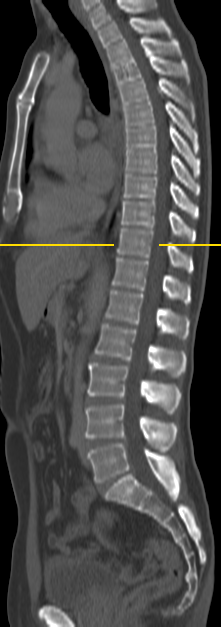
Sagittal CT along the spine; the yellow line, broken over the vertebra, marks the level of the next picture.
Level: T11.
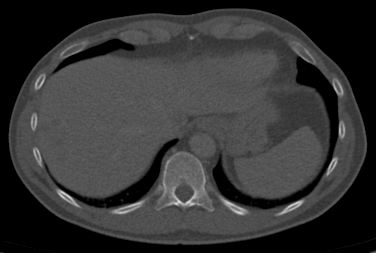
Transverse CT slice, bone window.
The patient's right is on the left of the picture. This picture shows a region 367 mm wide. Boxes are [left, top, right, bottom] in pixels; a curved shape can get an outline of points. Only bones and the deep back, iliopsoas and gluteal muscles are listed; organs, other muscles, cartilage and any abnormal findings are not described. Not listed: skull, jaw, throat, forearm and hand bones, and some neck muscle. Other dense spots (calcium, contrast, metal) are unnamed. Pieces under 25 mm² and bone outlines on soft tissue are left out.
T11 vertebra at [155, 152, 214, 211]. The left 6th rib is at [293, 42, 316, 63]. The left 7th rib is at [333, 79, 342, 97]. The left 8th rib is at [340, 121, 343, 138]. Left 9th rib: [326, 158, 337, 175]. The left 10th rib is at [275, 201, 302, 215]. The left 11th rib is at [221, 198, 249, 215]. Right 6th rib: [59, 44, 83, 57]. Right 7th rib at [35, 75, 45, 89]. Right 8th rib at [32, 113, 35, 131]. Right 9th rib: [33, 147, 42, 166]. The right 10th rib is at [56, 190, 82, 208]. Right 11th rib: [110, 199, 145, 214]. Left deep back muscles: [189, 209, 251, 231]. Right deep back muscles: [124, 207, 179, 229].